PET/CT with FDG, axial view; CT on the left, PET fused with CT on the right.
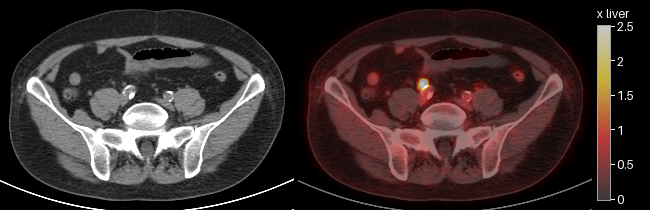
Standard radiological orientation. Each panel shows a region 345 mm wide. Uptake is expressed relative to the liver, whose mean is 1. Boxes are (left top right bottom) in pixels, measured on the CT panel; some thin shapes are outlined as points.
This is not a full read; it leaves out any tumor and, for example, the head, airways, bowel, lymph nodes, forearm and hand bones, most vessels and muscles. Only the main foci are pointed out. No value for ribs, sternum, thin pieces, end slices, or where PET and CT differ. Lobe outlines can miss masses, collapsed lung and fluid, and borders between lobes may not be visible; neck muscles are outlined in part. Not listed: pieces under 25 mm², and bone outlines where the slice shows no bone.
Pelvis.
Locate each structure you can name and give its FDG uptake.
Anatomy and uptake:
- Left iliac artery: (163 91 173 100)
- Right iliac artery: (123 85 134 96)
- Left iliac vein: (154 98 172 108)
- Right iliac vein: (120 94 128 104)
- Left deep back muscles: (153 156 180 182); mean uptake 0.2 times the liver's
- Right deep back muscles: (112 157 143 182); mean uptake 0.3 times the liver's
- Left gluteus maximus: (205 157 225 170)
- Right gluteus maximus: (56 155 89 178); mean uptake 0.3 times the liver's
- Left gluteus medius: outline 258,95 258,107 244,130 224,151 208,156 206,147 217,128; mean uptake 0.3 times the liver's
- Right gluteus medius: outline 29,96 38,100 84,142 89,152 87,158 80,159 67,153 41,134 31,115; mean uptake 0.3 times the liver's
- Left psoas: (173 89 202 115); mean uptake 0.3 times the liver's
- Left iliacus: outline 242,85 244,89 241,95 226,112 211,121 198,122 199,119 215,111
- Right psoas: (91 89 119 117); mean uptake 0.3 times the liver's
- Right iliacus: outline 57,104 68,116 71,117 77,112 82,112 93,119 96,124 88,126 76,122 71,117 65,115
- Left ilium: outline 257,74 263,81 263,89 208,133 201,152 199,170 191,177 186,177 184,152 195,129 216,122 228,113 241,98 251,77; mean uptake 0.4 times the liver's
- Right ilium: outline 33,77 40,81 52,103 64,115 77,125 95,132 108,151 107,179 99,178 94,173 90,150 81,133 28,91 27,84; mean uptake 0.4 times the liver's
- Sacrum: (97 127 193 157); mean uptake 0.5 times the liver's
- Vertebra: (123 103 167 125); mean uptake 0.4 times the liver's
There is also increased uptake at (121 79 129 88) (peak above 2.5 times the liver's mean, the top of the scale).